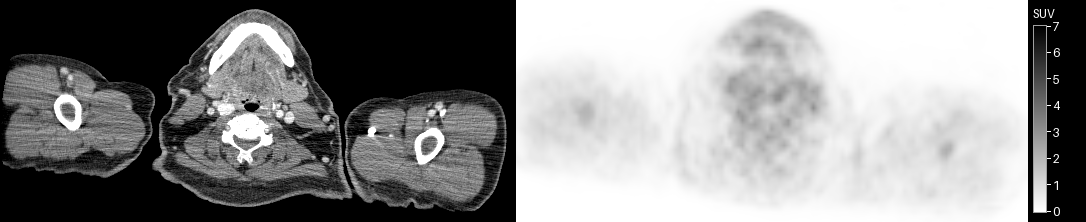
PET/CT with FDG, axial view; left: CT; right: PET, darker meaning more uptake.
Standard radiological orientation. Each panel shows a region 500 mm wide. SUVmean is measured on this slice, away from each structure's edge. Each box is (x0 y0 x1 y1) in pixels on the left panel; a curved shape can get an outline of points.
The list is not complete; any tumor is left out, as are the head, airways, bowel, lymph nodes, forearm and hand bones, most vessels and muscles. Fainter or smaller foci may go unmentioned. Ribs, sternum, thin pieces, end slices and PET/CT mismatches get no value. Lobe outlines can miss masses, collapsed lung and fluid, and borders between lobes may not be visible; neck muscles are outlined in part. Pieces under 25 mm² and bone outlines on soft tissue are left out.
Level of the middle cervical spine.
Left humerus, (414 127 443 164), SUVmean about 1.5. Right humerus, (54 94 81 130), SUVmean about 1.7. Cervical vertebrae (parts of two levels): (236 114 258 126) and outline 233,117 244,131 251,131 259,121 263,122 266,125 263,133 271,134 271,144 250,150 251,159 239,161 241,151 231,143 224,143 221,138 222,131 230,130 229,122.